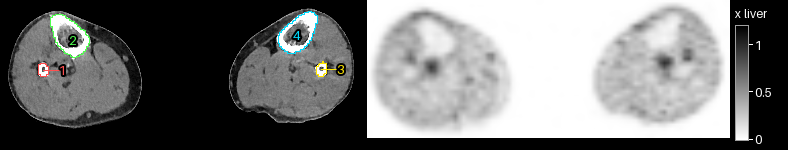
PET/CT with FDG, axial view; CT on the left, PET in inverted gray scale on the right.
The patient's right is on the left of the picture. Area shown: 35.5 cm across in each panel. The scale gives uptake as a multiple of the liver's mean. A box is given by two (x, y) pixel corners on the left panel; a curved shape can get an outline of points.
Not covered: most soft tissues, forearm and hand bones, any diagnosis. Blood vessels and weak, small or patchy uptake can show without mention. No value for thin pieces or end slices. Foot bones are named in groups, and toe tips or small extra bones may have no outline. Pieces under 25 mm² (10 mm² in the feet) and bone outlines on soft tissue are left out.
The slice passes through the lower legs.
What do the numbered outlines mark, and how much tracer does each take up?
1: right fibula
2: right tibia, mean uptake 0.1 times the liver's
3: left fibula
4: left tibia, mean uptake 0.1 times the liver's